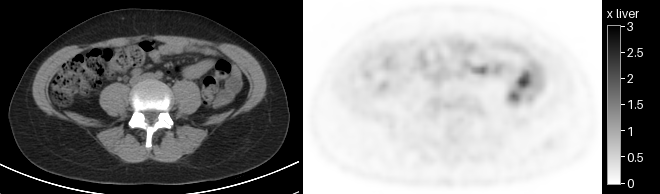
[18F]FDG PET/CT, transverse slice; CT on the left, PET in inverted gray scale on the right.
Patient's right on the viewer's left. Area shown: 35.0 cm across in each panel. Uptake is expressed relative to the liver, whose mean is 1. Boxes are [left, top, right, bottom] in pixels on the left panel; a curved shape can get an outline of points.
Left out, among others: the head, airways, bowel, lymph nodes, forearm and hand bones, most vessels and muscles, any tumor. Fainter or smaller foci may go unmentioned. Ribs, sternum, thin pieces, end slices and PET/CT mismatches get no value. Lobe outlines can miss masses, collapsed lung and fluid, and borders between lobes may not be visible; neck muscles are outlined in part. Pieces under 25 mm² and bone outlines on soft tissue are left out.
Abdominal level.
Left common iliac artery: [156, 71, 163, 78]. The right common iliac artery is at [132, 69, 141, 75]. The left common iliac vein is at [141, 73, 156, 80]. The right common iliac vein is at [129, 76, 139, 85]. Left deep back muscles, [155, 127, 203, 160], mean uptake 0.3 times the liver's. Right deep back muscles [98, 128, 144, 160]: mean uptake 0.3 times the liver's. The left psoas is at [173, 81, 199, 111], mean uptake 0.2 times the liver's. The right psoas is at [100, 83, 128, 115], mean uptake 0.3 times the liver's. Vertebrae (parts of two levels): [129, 99, 168, 124] and [159, 113, 172, 124] and [133, 120, 145, 127] and [146, 120, 169, 146].